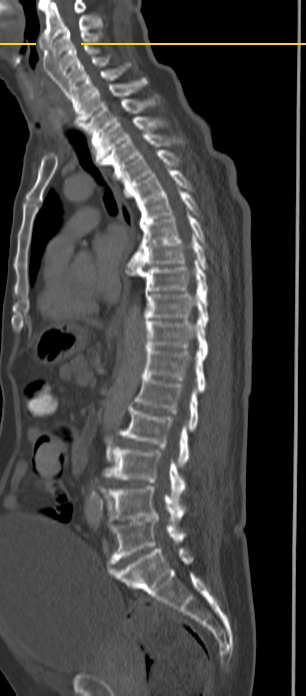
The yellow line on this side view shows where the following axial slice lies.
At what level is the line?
The slice is at C3.
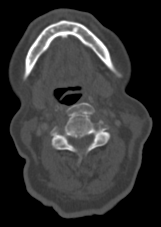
Axial CT, bone window.
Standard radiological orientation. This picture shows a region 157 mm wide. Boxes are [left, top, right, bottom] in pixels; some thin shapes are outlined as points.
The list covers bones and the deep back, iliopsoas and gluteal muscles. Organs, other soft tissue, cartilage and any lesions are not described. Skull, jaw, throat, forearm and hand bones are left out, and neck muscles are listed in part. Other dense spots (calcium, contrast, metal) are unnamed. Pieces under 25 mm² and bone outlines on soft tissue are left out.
On this slice:
- C3: outline 80,103 92,106 92,111 85,114 89,115 96,131 99,121 107,126 102,131 109,134 109,139 85,154 95,134 65,136 67,143 81,155 79,163 75,151 54,147 51,131 56,126 56,134 64,137 65,124 73,113 71,108